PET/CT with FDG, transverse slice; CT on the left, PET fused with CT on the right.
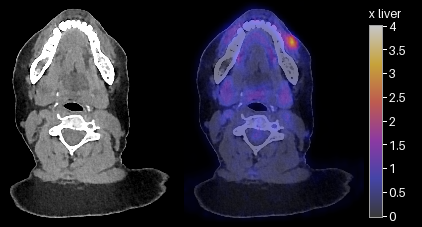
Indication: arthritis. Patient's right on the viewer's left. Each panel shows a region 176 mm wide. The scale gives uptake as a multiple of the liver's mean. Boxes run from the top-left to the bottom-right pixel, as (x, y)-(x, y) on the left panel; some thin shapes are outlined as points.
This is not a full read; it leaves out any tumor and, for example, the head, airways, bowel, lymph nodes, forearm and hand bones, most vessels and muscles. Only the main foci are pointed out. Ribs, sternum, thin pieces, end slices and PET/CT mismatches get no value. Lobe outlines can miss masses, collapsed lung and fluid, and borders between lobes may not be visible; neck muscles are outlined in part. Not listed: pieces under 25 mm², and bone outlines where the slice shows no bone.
Level of the middle cervical spine.
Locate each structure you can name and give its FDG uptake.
Cervical vertebra: outline (56, 115) (59, 118) (80, 115) (85, 121) (83, 131) (60, 130) (61, 138) (69, 147) (77, 147) (87, 135) (100, 138) (87, 141) (75, 150) (72, 157) (67, 157) (67, 148) (49, 134) (53, 125) (61, 123); mean uptake 0.7 times the liver's
There is a focus of increased uptake at the level of the middle of the neck, over 4 cm in front of the spine, left of the midline (peak uptake 3.2 times the liver's mean), at (99, 34)-(113, 49).